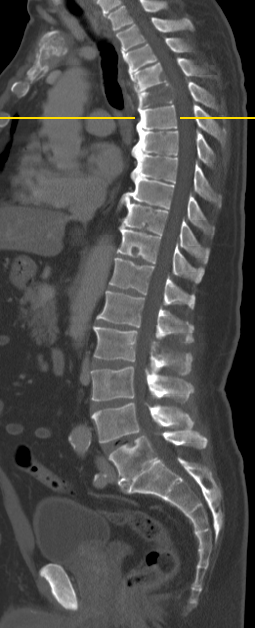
The yellow line on this side view shows where the following axial slice lies.
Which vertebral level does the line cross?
The line runs through the body of T6.
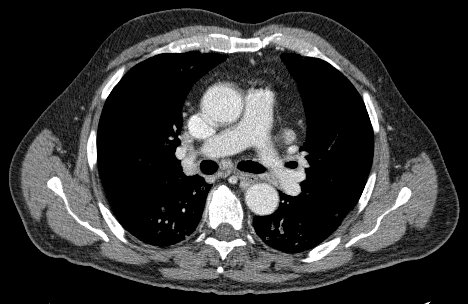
Transverse CT slice, soft-tissue window.
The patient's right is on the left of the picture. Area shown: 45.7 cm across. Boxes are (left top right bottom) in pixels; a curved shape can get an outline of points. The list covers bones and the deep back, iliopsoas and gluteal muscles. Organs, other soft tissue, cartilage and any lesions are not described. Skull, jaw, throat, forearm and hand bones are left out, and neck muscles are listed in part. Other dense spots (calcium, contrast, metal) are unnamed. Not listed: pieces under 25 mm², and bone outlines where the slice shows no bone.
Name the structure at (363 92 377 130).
Left 4th rib.
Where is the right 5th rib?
At (87 131 96 167).
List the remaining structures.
Left deep back muscles: (229 249 265 271)
Left 6th rib: outline 338,237 339,242 323,256 313,261 304,261 315,248
Right 6th rib: (100 203 123 241)
Right deep back muscles: (180 246 217 268)
Left 3rd rib: (307 48 337 67)
Right scapula: outline 53,177 60,181 70,210 81,221 101,231 107,239 81,224 69,212 62,197 48,186 48,181
Right 3rd rib: (155 43 179 53)
Left scapula: outline 404,187 410,191 407,200 390,210 372,233 347,245 353,238 368,233 374,228 378,218 394,205
Left 5th rib: (360 172 374 210)
Right 4th rib: (103 68 123 97)
Sternum: (228 37 261 51)
T6 vertebra: (209 187 243 229) and (205 239 244 258)